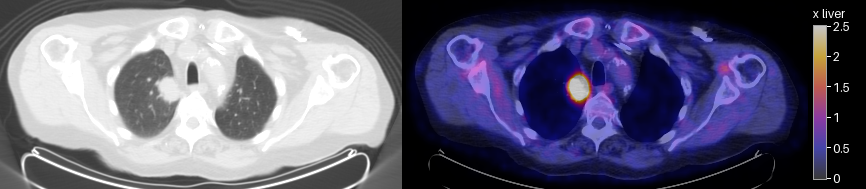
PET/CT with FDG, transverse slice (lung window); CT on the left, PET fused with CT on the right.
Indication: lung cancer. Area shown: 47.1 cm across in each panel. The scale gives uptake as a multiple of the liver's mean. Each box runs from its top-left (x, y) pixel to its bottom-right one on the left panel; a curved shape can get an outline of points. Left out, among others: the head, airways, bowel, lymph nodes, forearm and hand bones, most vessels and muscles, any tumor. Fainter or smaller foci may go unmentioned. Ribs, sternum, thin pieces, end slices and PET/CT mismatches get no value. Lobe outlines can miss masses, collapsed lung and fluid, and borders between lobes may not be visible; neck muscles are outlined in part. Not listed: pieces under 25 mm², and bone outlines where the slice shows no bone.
The slice passes through the chest.
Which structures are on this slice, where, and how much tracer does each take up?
[{"structure": "left upper lobe", "location": "(214, 55) to (276, 139)", "uptake": "mean uptake 0.2 times the liver's"}, {"structure": "right upper lobe", "location": "(114, 48) to (176, 138)", "uptake": "mean uptake 0.3 times the liver's"}, {"structure": "aorta", "location": "(207, 65) to (222, 86)"}, {"structure": "left deep back muscles", "location": "(195, 137) to (220, 154)", "uptake": "mean uptake 0.3 times the liver's"}, {"structure": "right deep back muscles", "location": "(161, 137) to (187, 155)", "uptake": "mean uptake 0.4 times the liver's"}, {"structure": "left clavicle", "location": "(214, 22) to (243, 42)", "uptake": "mean uptake 0.7 times the liver's"}, {"structure": "right clavicle", "location": "(158, 18) to (188, 37)", "uptake": "mean uptake 0.8 times the liver's"}, {"structure": "left humerus", "location": "(323, 54) to (359, 90)", "uptake": "mean uptake 0.4 times the liver's"}, {"structure": "right humerus", "location": "(41, 35) to (76, 72)", "uptake": "mean uptake 0.5 times the liver's"}, {"structure": "left scapula", "location": "outline (319, 75) (324, 78) (333, 94) (326, 101) (311, 108) (295, 129) (263, 149) (270, 138) (283, 132) (302, 114) (309, 92)", "uptake": "mean uptake 0.5 times the liver's"}, {"structure": "right scapula", "location": "outline (76, 61) (80, 66) (87, 107) (97, 120) (115, 133) (117, 144) (91, 119) (82, 101) (69, 90) (62, 79) (62, 74)", "uptake": "mean uptake 0.7 times the liver's"}, {"structure": "vertebrae (parts of two levels)", "location": "(180, 93) to (206, 109) and (176, 108) to (211, 149)"}, {"structure": "right ribs", "location": "(132, 38) to (153, 54) and (107, 67) to (118, 85) and (109, 100) to (117, 115) and (116, 127) to (130, 138)"}, {"structure": "left ribs", "location": "(244, 46) to (262, 63) and (275, 78) to (284, 95) and (273, 105) to (281, 119) and (208, 112) to (211, 120) and (253, 130) to (270, 143)"}]
There is a focus of increased uptake in the chest, right of the midline, next to the right upper lobe (peak above 2.5 times the liver's mean, the top of the scale), at (161, 72) to (184, 103).